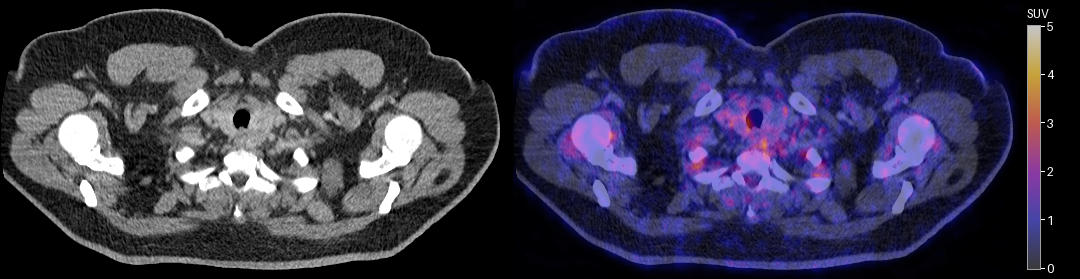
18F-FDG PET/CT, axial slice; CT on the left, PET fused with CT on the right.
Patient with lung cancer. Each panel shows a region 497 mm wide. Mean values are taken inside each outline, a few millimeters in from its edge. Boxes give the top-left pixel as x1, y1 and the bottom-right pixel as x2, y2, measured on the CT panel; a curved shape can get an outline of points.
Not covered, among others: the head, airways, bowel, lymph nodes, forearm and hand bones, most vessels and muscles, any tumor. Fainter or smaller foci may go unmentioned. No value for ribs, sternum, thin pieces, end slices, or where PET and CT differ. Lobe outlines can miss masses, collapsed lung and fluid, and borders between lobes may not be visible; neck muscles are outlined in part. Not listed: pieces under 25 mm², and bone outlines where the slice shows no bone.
Lower neck and top of the chest.
Anatomy and uptake:
- Left thyroid lobe: x1=248 y1=108 x2=273 y2=135; SUVmean 1.2
- Right thyroid lobe: x1=214 y1=108 x2=235 y2=135; SUVmean 1.8
- Left deep back muscles: x1=244 y1=191 x2=277 y2=219; SUVmean 0.8
- Right deep back muscles: x1=198 y1=187 x2=231 y2=215; SUVmean 1.1
- Left clavicle: x1=275 y1=93 x2=302 y2=114; SUVmean 0.7
- Right clavicle: x1=181 y1=90 x2=209 y2=115; SUVmean 1.0
- Left humerus: x1=384 y1=115 x2=421 y2=155; SUVmean 1.0
- Right humerus: x1=58 y1=114 x2=98 y2=156; SUVmean 1.4
- Left scapula: outline 384,146 395,153 411,156 405,164 390,171 389,178 398,185 399,191 388,211 382,213 379,208 388,182 382,176 368,178 361,175 360,164 364,160 378,159; SUVmean 1.1
- Right scapula: x1=73 y1=144 x2=122 y2=174 and x1=79 y1=180 x2=96 y2=206; SUVmean 1.1
- Vertebrae (parts of two levels): x1=224 y1=150 x2=256 y2=169 and x1=246 y1=170 x2=274 y2=193 and x1=220 y1=171 x2=230 y2=182 and x1=200 y1=177 x2=219 y2=190 and x1=235 y1=205 x2=240 y2=216; SUVmean 1.5
- Right ribs: x1=177 y1=148 x2=193 y2=161 and x1=183 y1=167 x2=214 y2=182
- Left ribs: x1=294 y1=150 x2=307 y2=166 and x1=257 y1=162 x2=279 y2=181 and x1=294 y1=179 x2=316 y2=190